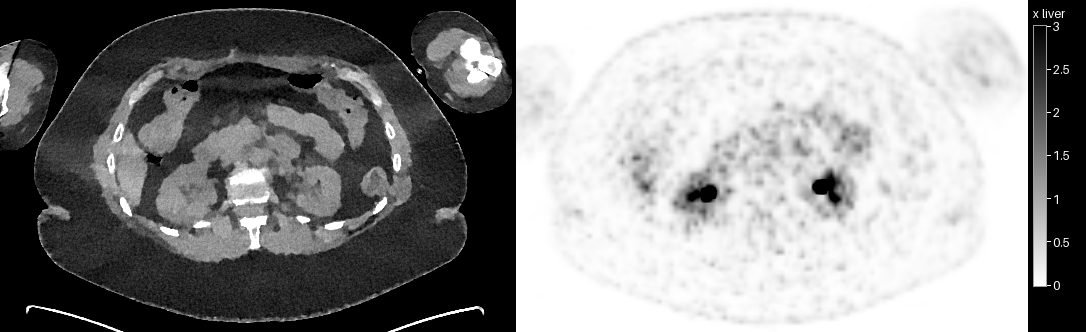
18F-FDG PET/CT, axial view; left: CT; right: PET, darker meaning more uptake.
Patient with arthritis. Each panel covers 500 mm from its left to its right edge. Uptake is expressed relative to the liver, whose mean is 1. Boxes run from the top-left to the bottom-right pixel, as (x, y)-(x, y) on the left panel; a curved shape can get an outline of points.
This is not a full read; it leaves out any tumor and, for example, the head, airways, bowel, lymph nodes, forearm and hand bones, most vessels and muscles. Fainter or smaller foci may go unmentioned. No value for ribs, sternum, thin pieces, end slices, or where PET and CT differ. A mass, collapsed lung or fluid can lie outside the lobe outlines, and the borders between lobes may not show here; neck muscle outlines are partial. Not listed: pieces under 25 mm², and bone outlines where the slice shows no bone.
The slice passes through the abdomen.
[{"structure": "left kidney", "location": "(298, 166)-(341, 216)", "uptake": "mean uptake 1.4 times the liver's"}, {"structure": "right kidney", "location": "(155, 162)-(215, 222)", "uptake": "mean uptake 1.4 times the liver's"}, {"structure": "liver", "location": "(116, 132)-(145, 204)", "uptake": "mean uptake on this slice 1.0 times the whole liver's mean"}, {"structure": "pancreas", "location": "(210, 122)-(252, 148)", "uptake": "mean uptake 0.6 times the liver's"}, {"structure": "aorta", "location": "(250, 148)-(269, 164)", "uptake": "mean uptake 1.0 times the liver's"}, {"structure": "inferior vena cava", "location": "(221, 148)-(238, 162)"}, {"structure": "left deep back muscles", "location": "(261, 220)-(322, 252)", "uptake": "mean uptake 0.2 times the liver's"}, {"structure": "right deep back muscles", "location": "(181, 224)-(248, 259)", "uptake": "mean uptake 0.2 times the liver's"}, {"structure": "left humerus", "location": "(468, 69)-(487, 82)"}, {"structure": "right humerus", "location": "(0, 72)-(8, 115)"}, {"structure": "vertebrae (parts of two levels)", "location": "(229, 169)-(264, 187) and (241, 217)-(266, 248)", "uptake": "mean uptake 0.5 times the liver's"}, {"structure": "right ribs", "location": "(114, 124)-(123, 140) and (107, 153)-(114, 169) and (120, 196)-(131, 215) and (194, 221)-(209, 226) and (160, 226)-(178, 236)"}, {"structure": "left ribs", "location": "(386, 123)-(394, 137) and (394, 153)-(399, 169) and (374, 196)-(387, 212) and (297, 216)-(310, 222) and (325, 221)-(344, 229)"}]
Increased uptake in or close to the left kidney lies at (296, 172)-(325, 205); peak above 3 times the liver's mean, the top of the scale. On PET there is increased uptake at (170, 182)-(201, 202), in or next to the right kidney (peak above 3 times the liver's mean, the top of the scale).